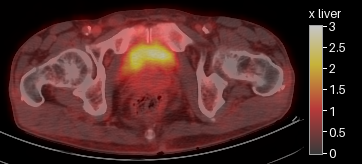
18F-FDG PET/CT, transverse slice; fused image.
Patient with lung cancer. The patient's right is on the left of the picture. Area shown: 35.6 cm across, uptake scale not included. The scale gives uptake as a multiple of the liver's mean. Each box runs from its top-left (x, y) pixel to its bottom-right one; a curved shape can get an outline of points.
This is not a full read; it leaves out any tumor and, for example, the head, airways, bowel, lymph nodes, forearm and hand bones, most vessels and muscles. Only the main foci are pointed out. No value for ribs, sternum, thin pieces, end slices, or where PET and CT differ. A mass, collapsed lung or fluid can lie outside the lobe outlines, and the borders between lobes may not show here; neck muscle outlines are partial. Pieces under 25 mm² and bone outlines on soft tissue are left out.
Pelvis.
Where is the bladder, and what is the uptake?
At (122, 40) to (175, 72); up to 2.8 x liver.
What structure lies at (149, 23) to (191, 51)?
Left pubis, about 0.8 x liver.
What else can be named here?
Right femoral vein: (91, 26) to (100, 36)
Left gluteus maximus: (166, 99) to (282, 138); about 0.4 x liver
Left femur: (212, 47) to (282, 96); about 0.2 x liver
Right femur: (20, 48) to (92, 106); about 0.3 x liver
Left femoral artery: (203, 23) to (212, 33)
Right iliopsoas muscle: (57, 32) to (79, 44); about 0.4 x liver
Left iliopsoas muscle: (219, 29) to (245, 45); about 0.4 x liver
Right acetabulum, superior pubic ramus and ischium: outline (135, 26) (145, 28) (147, 36) (135, 37) (121, 53) (107, 52) (104, 55) (103, 94) (106, 108) (101, 114) (89, 113) (84, 109) (83, 101) (73, 94) (76, 88) (93, 80) (97, 74) (97, 66) (85, 47) (108, 40); about 0.6 x liver
Left ischium: (196, 59) to (226, 119); about 0.5 x liver
Right femoral artery: (82, 26) to (90, 34)
Coccyx or lowest sacrum: (146, 130) to (154, 139)
Left femoral vein: (195, 25) to (202, 31)
Right gluteus maximus: (18, 105) to (135, 143); about 0.4 x liver